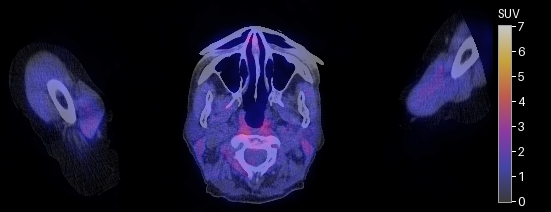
18F-FDG PET/CT, axial slice; PET fused with CT.
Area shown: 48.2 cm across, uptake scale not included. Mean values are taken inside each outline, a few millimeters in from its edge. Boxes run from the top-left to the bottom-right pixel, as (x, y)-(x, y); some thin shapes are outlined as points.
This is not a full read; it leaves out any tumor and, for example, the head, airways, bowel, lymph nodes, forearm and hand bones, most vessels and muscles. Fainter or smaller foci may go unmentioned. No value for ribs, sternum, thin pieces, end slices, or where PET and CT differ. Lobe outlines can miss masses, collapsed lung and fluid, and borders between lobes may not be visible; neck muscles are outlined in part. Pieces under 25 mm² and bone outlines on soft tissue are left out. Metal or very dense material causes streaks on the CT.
Level of the upper cervical spine.
| Structure | Location | Uptake |
|---|---|---|
| left humerus | (451, 38)-(478, 79) | SUVmean about 0.7 |
| right humerus | (47, 78)-(75, 123) | SUVmean about 0.9 |
| cervical vertebra | (232, 135)-(278, 179) | - |
Focal uptake at the level of the upper neck, near the midline, next to the spine, at (239, 125)-(250, 134): peak SUV 3.5 in this picture. There is a focus of increased uptake at the level of the upper neck, near the midline, next to the spine (peak SUV 3.1 in this picture), at (261, 122)-(268, 135). At the edge of a vertebra, degenerative change or muscle can take up FDG; infection, inflammation or a tumor can look the same.